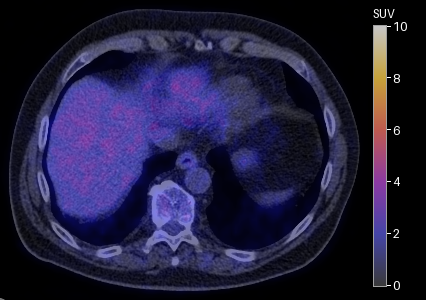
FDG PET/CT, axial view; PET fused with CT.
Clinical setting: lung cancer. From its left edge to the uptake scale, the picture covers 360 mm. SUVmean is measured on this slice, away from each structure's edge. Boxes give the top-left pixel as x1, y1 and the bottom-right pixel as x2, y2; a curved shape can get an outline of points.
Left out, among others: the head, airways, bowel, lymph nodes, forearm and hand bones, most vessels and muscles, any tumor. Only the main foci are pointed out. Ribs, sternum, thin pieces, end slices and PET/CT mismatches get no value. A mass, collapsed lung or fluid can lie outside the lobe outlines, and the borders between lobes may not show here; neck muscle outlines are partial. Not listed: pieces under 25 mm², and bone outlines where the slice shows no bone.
Lower chest and upper abdomen.
| Structure | Location | Uptake |
|---|---|---|
| liver | x1=48 y1=78 x2=147 y2=214 and x1=175 y1=78 x2=197 y2=100 | SUVmean 2.5 |
| left lower lobe | outline 314,113 321,113 324,121 327,160 318,194 307,214 278,240 264,246 240,248 223,242 212,229 206,212 214,200 217,172 209,163 209,153 218,147 230,152 231,169 242,191 256,202 260,210 277,213 282,206 296,204 322,169 325,147 | SUVmean 0.5, well below the liver |
| right lower lobe | outline 165,153 176,156 173,166 150,179 145,190 144,212 121,240 100,245 86,242 55,217 51,187 54,203 65,218 80,224 104,221 122,206 142,175 145,162 and x1=51 y1=90 x2=64 y2=123 and x1=43 y1=162 x2=47 y2=175 | SUVmean 0.7, well below the liver |
| right middle lobe | outline 108,52 125,53 127,57 119,65 95,69 75,78 68,85 78,70 | - |
| left upper lobe | x1=283 y1=64 x2=321 y2=112 | - |
| spleen | x1=260 y1=192 x2=288 y2=200 | - |
| stomach | x1=235 y1=150 x2=254 y2=168 | - |
| myocardium | x1=228 y1=89 x2=257 y2=129 | - |
| right ventricle | x1=209 y1=76 x2=245 y2=108 | - |
| aorta | x1=185 y1=167 x2=211 y2=192 | SUVmean 1.5, below the liver |
| inferior vena cava | x1=148 y1=127 x2=179 y2=149 | SUVmean 1.7, below the liver |
| left deep back muscles | x1=180 y1=247 x2=228 y2=271 | SUVmean 1.0 |
| right deep back muscles | x1=118 y1=246 x2=168 y2=268 | SUVmean 0.8 |
| vertebrae (parts of two levels) | x1=143 y1=182 x2=202 y2=252 and x1=172 y1=256 x2=177 y2=265 | SUVmean 2.0 |
| right ribs | x1=63 y1=55 x2=87 y2=81 and x1=38 y1=116 x2=48 y2=149 and x1=38 y1=172 x2=48 y2=201 and x1=52 y1=223 x2=79 y2=248 and x1=98 y1=246 x2=122 y2=257 | - |
| left ribs | x1=299 y1=68 x2=308 y2=80 and x1=325 y1=107 x2=333 y2=138 and x1=320 y1=162 x2=330 y2=191 and x1=285 y1=215 x2=311 y2=243 and x1=225 y1=249 x2=253 y2=260 | - |